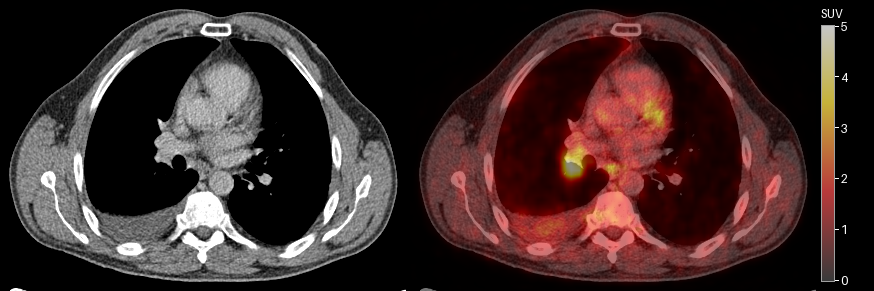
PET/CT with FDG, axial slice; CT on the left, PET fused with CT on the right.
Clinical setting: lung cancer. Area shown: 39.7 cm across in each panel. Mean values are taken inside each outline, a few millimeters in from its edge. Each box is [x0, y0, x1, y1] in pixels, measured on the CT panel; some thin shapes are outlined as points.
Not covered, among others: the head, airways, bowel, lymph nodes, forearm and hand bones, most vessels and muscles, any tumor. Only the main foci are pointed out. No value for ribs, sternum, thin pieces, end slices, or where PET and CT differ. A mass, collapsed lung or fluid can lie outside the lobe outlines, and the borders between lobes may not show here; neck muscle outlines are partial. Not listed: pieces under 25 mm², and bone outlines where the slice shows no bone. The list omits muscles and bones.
Thoracic level.
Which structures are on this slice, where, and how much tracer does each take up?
| Structure | Location | Uptake |
|---|---|---|
| left lower lobe | [228, 173, 327, 244] | SUVmean 0.5 |
| right lower lobe | [86, 160, 198, 215] | SUVmean 0.7 |
| left upper lobe | [231, 39, 330, 182] | SUVmean 0.4 |
| right upper lobe | [85, 37, 218, 182] | SUVmean 0.5 |
| left atrium | [202, 131, 239, 158] | SUVmean 1.5 |
| right atrium | [176, 82, 192, 113] | - |
| right ventricle | [203, 62, 252, 105] | SUVmean 1.4 |
| aorta | [185, 97, 224, 125] and [208, 171, 233, 195] | SUVmean 1.6 |
| pulmonary artery | [159, 142, 190, 159] and [262, 176, 270, 182] | SUVmean 2.8 |
A focus of increased uptake lies in the right lung field, in or next to the right lower lobe, at [153, 157, 172, 176]; peak SUV 4.8 in this picture. A focus of increased uptake lies in the chest, near the midline, next to the right lower lobe, at [198, 165, 203, 170]; peak SUV 3.5 in this picture.